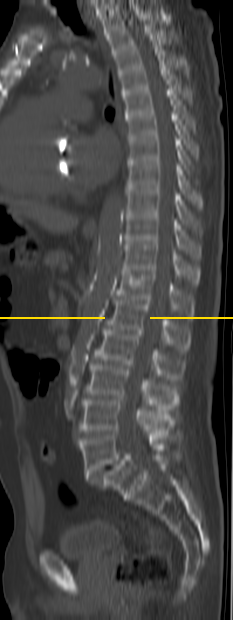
Sagittal CT along the spine; the yellow line, broken over the vertebra, marks the level of the next picture.
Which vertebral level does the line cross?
Level: L1.
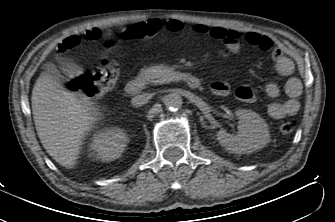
Transverse CT slice, soft-tissue window.
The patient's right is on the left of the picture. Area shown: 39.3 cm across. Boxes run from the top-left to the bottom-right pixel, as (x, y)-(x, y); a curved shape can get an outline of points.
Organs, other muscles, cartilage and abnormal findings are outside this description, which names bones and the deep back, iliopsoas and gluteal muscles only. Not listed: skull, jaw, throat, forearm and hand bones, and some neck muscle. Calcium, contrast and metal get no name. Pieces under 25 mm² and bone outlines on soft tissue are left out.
On this slice:
Part of T12: (172, 183)-(179, 188)
L1 vertebra: (140, 118)-(209, 172)
Left 11th rib: (294, 131)-(300, 143)
Left 12th rib: (239, 166)-(254, 170)
Right 10th rib: (22, 102)-(29, 115)
Right 11th rib: (46, 159)-(55, 169)
Right 12th rib: (96, 180)-(118, 184)
Left deep back muscles: (183, 165)-(243, 196)
Right deep back muscles: (109, 173)-(168, 201)